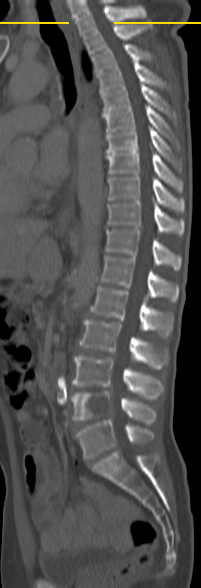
The yellow line on this side view shows where the following axial slice lies.
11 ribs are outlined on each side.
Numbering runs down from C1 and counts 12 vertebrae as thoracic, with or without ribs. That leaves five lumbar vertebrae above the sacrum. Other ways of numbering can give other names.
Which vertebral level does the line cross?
The line runs through the body of T1.
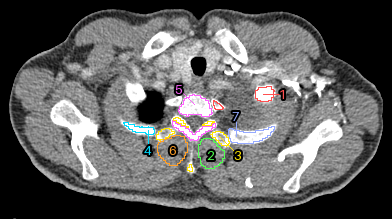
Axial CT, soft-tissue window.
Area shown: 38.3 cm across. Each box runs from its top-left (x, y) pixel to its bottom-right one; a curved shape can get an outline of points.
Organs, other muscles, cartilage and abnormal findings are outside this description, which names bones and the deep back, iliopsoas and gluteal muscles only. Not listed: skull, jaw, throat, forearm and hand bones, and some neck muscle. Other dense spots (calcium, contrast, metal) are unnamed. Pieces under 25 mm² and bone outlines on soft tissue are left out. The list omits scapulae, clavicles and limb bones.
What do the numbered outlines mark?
1: left 1st rib
2: left deep back muscles
3: T2 vertebra
4: right 2nd rib
5: T1 vertebra
6: right deep back muscles
7: left 2nd rib
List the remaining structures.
Right 1st rib: (128, 84) to (145, 103) and (167, 97) to (180, 105)